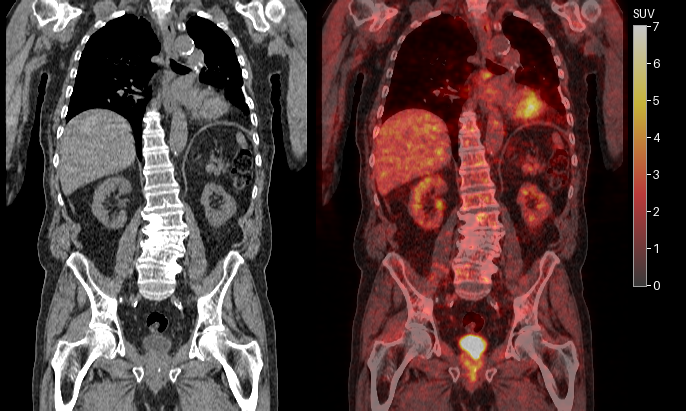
[18F]FDG PET/CT, coronal slice; CT on the left, PET fused with CT on the right.
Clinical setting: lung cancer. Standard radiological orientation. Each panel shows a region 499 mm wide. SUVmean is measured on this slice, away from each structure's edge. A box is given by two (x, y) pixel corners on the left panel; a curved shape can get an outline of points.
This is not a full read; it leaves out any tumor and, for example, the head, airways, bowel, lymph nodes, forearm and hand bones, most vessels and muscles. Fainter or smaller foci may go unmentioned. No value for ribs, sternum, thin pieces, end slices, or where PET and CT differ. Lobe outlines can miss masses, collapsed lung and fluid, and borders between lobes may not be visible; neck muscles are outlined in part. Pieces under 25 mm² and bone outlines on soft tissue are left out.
The plane lies in the back part of the trunk.
| Structure | Location | Uptake |
|---|---|---|
| urinary bladder | (143, 334)-(170, 350) | peak above SUV 7, the top of the scale |
| left kidney | (200, 182)-(235, 226) | SUVmean 2.3 |
| right kidney | (91, 176)-(130, 228) | SUVmean 2.7 |
| liver | (59, 109)-(135, 194) | SUVmean 2.8 |
| right lower lobe | (65, 68)-(154, 159) | SUVmean 0.7 |
| left upper lobe | (186, 17)-(248, 113) | SUVmean 0.7 |
| right upper lobe | (79, 15)-(158, 72) | SUVmean 0.6 |
| pancreas | (216, 158)-(225, 174) | - |
| spleen | (235, 133)-(246, 147) and (205, 161)-(215, 174) | SUVmean 2.2 |
| myocardium | (197, 90)-(227, 119) | SUVmean 4.2 |
| left atrium | (171, 83)-(199, 108) | - |
| aorta | (169, 107)-(187, 153) and (174, 36)-(193, 53) | SUVmean 1.7 |
| portal and splenic vein | (210, 154)-(215, 160) | - |
| pulmonary artery | (188, 53)-(199, 67) | SUVmean 1.6 |
| left gluteus medius | (233, 265)-(260, 333) | SUVmean 1.2 |
| right gluteus medius | (46, 270)-(74, 344) | SUVmean 0.9 |
| left gluteus minimus | (222, 289)-(240, 337) | SUVmean 1.1 |
| right gluteus minimus | outline (76, 282) (83, 285) (89, 298) (90, 314) (88, 322) (86, 326) (80, 327) (65, 339) (61, 339) (61, 336) (68, 329) (77, 313) (80, 312) (80, 306) (77, 303) | SUVmean 1.0 |
| left iliopsoas | outline (186, 206) (189, 208) (196, 225) (201, 249) (203, 250) (203, 275) (207, 276) (216, 266) (223, 270) (220, 279) (207, 294) (199, 294) (197, 292) (196, 285) (190, 279) (183, 262) (185, 253) (188, 250) (188, 233) (190, 232) (190, 225) (185, 220) | SUVmean 1.1 |
| right iliopsoas | outline (136, 208) (139, 208) (140, 216) (138, 252) (129, 271) (121, 278) (116, 292) (107, 294) (94, 281) (91, 268) (95, 266) (106, 276) (115, 275) (122, 233) | SUVmean 1.1 |
| left ilium and acetabulum | outline (232, 250) (237, 251) (243, 262) (237, 266) (221, 298) (220, 322) (223, 327) (222, 333) (212, 333) (199, 342) (199, 350) (203, 355) (203, 359) (196, 356) (190, 357) (188, 355) (190, 354) (190, 347) (197, 326) (197, 319) (199, 318) (197, 298) (207, 295) (218, 284) (224, 273) (223, 263) (225, 257) | SUVmean 1.4 |
| left inferior pubic (ischiopubic) ramus | (169, 368)-(180, 382) | SUVmean 1.2 |
| right ilium and acetabulum | outline (73, 251) (78, 251) (83, 255) (88, 265) (90, 277) (108, 297) (114, 298) (116, 302) (115, 318) (121, 342) (123, 343) (123, 356) (119, 354) (112, 356) (112, 353) (117, 348) (117, 343) (113, 342) (102, 331) (94, 331) (89, 326) (92, 318) (89, 295) (84, 285) (77, 279) (72, 268) (66, 264) (66, 259) | SUVmean 1.4 |
| right inferior pubic (ischiopubic) ramus | (132, 366)-(142, 382) | SUVmean 1.1 |
| sacrum | (140, 289)-(172, 299) | SUVmean 1.6 |
| left femur | (199, 330)-(261, 410) | SUVmean 0.7 |
| right femur | (51, 328)-(114, 410) | SUVmean 0.7 |
| left humerus | (264, 0)-(284, 22) | SUVmean 0.8 |
| right humerus | (32, 0)-(57, 25) | SUVmean 0.7 |
| left scapula | (236, 0)-(269, 31) | SUVmean 1.6 |
| right scapula | (54, 0)-(80, 31) | SUVmean 1.5 |
| vertebrae (parts of 12 levels) | (150, 0)-(171, 10) and (155, 11)-(167, 18) and (147, 111)-(156, 115) and (143, 118)-(162, 132) and (143, 133)-(166, 149) and (143, 150)-(170, 168) and (143, 169)-(176, 189) and (144, 190)-(180, 209) and (144, 210)-(185, 230) and (143, 231)-(187, 250) and (141, 242)-(182, 267) and (136, 265)-(179, 282) | SUVmean 2.1 |
| right ribs | (112, 11)-(123, 18) and (94, 21)-(104, 27) and (82, 36)-(88, 42) and (75, 51)-(81, 59) and (70, 69)-(76, 78) and (65, 86)-(71, 97) and (61, 107)-(67, 117) and (57, 128)-(62, 138) and (53, 154)-(57, 166) and (58, 193)-(62, 204) | - |
| left ribs | (197, 11)-(211, 18) and (216, 23)-(227, 29) and (232, 38)-(237, 46) and (238, 56)-(243, 65) and (242, 69)-(246, 78) and (246, 98)-(252, 108) and (251, 114)-(256, 127) and (253, 133)-(258, 144) and (256, 154)-(260, 164) and (252, 186)-(256, 198) | - |
Increased uptake in or close to the urinary bladder lies at (143, 334)-(168, 359); peak above SUV 7, the top of the scale. Increased uptake in or close to the right kidney lies at (104, 182)-(107, 187), (110, 178)-(112, 181) and (121, 201)-(125, 209); highest among them: peak SUV 4.9 in this picture.
There is a focus of increased uptake in the chest, left of the midline (peak SUV 4.8 in this picture), at (166, 73)-(174, 78).
Further areas of uptake in the abdomen or pelvis: (154, 366)-(162, 378) and (149, 360)-(152, 365); brightest of these: peak SUV 4.8 in this picture.